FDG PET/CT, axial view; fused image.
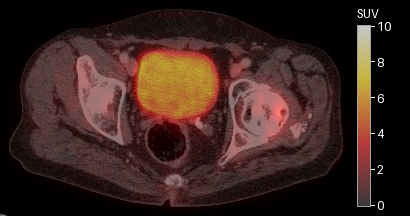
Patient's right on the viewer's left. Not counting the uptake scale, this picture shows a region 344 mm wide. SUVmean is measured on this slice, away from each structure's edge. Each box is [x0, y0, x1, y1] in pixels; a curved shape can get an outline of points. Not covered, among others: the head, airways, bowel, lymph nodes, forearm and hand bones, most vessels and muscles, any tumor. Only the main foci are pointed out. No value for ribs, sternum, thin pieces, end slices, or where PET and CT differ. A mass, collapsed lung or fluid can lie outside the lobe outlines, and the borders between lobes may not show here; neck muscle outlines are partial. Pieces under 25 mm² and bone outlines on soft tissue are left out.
Pelvis.
On this slice:
Urinary bladder: [137, 51, 218, 116]; peak SUV 6.8 in this picture
Left external iliac or femoral artery: [241, 58, 251, 66]
Right external iliac or femoral artery: [120, 53, 128, 62]
Left external iliac or femoral vein: [229, 64, 240, 77]
Right external iliac or femoral vein: [126, 60, 137, 76]
Left gluteus maximus: outline 320,135 325,140 322,149 313,159 300,165 278,169 225,188 203,193 195,191 195,184 204,177 227,167 291,154; SUVmean about 0.7
Right gluteus maximus: outline 36,118 122,161 151,183 151,191 140,193 79,166 38,153 32,145; SUVmean about 0.7
Right gluteus medius: [27, 55, 62, 123]; SUVmean about 0.7
Right gluteus minimus: [55, 52, 88, 126]; SUVmean about 1.1
Left iliopsoas: [252, 57, 282, 82]; SUVmean about 0.8
Right iliopsoas: [78, 43, 123, 79]; SUVmean about 0.9
Left hip bone around the acetabulum: [220, 78, 271, 163]; SUVmean about 1.2
Right ilium and acetabulum: [76, 55, 125, 143]; SUVmean about 1.3
Coccyx or lowest sacrum: [166, 175, 181, 185]
Left femur: [241, 91, 288, 136] and [291, 125, 302, 137]; SUVmean about 1.9